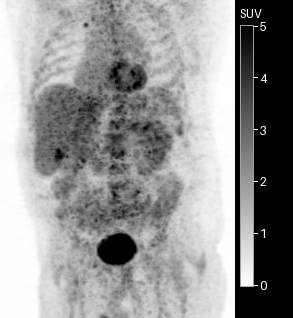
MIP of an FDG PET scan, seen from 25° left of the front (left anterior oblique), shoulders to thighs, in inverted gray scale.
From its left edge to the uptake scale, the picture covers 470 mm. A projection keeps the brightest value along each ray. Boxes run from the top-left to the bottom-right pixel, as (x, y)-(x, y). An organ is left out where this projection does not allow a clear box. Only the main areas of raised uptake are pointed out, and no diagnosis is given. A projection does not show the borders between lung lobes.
[{"structure": "heart", "location": "(70, 44)-(149, 101)", "uptake": "peak above SUV 5, the top of the scale"}, {"structure": "liver", "location": "(30, 82)-(121, 180)", "uptake": "projected value about SUV 2.9"}, {"structure": "spleen", "location": "(134, 86)-(184, 122)", "uptake": "projected value about SUV 2.3"}, {"structure": "right kidney", "location": "(65, 109)-(102, 167)", "uptake": "peak SUV 4.9 in this picture"}, {"structure": "left kidney", "location": "(133, 116)-(175, 173)", "uptake": "peak above SUV 5, the top of the scale"}, {"structure": "urinary bladder", "location": "(94, 232)-(139, 270)", "uptake": "peak above SUV 5, the top of the scale"}]
A focus of increased uptake lies in the lower neck, near the midline, at (107, 4)-(116, 14); peak SUV 4.0 in this picture.
Further areas of uptake project over the abdomen or pelvis at (54, 148)-(65, 162), (112, 134)-(122, 143), (111, 190)-(118, 199) and (130, 122)-(138, 131); brightest of these: peak above SUV 5, the top of the scale.